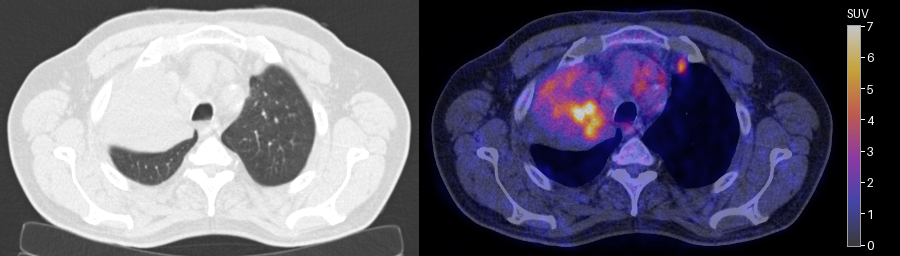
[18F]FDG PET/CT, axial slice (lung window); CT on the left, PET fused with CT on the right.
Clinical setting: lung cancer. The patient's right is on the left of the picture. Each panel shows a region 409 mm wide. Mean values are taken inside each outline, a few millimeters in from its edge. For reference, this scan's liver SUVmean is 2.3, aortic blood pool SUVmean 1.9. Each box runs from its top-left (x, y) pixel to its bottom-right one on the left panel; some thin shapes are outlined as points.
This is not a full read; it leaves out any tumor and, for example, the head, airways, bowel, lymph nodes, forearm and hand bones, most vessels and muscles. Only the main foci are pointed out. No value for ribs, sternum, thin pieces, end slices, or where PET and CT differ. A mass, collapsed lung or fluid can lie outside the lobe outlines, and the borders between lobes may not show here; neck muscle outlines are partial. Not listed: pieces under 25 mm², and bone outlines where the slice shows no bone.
The slice passes through the chest.
Outlined structures:
- Lower lobe of the right lung: (109, 147) to (156, 169)
- Upper lobe of the left lung: (221, 65) to (314, 186); mean SUV 0.5, well below the liver
- Upper lobe of the right lung: outline (195, 131) (196, 141) (168, 178) (157, 184) (143, 184) (125, 175) (129, 173) (126, 167) (129, 162) (145, 164) (147, 170) (148, 164) (150, 167) (157, 159) (151, 153) (168, 150) (190, 139); mean SUV 0.7, well below the liver
- Left paraspinal muscles: (218, 187) to (248, 213); mean SUV 0.7
- Right paraspinal muscles: (172, 185) to (205, 213); mean SUV 0.8
- Left scapula: outline (352, 148) (362, 148) (368, 155) (352, 165) (349, 178) (335, 199) (334, 209) (342, 220) (331, 223) (320, 215) (306, 215) (290, 226) (288, 218) (292, 213) (321, 204) (341, 186) (347, 174) (347, 153); mean SUV 1.0
- Right scapula: outline (59, 147) (73, 150) (74, 175) (87, 197) (104, 211) (129, 216) (131, 226) (117, 219) (97, 223) (86, 219) (89, 204) (73, 180) (70, 165) (55, 156) (54, 151); mean SUV 0.8
- Sternum: (178, 25) to (246, 49)
- Vertebra: (192, 138) to (229, 165) and outline (195, 170) (209, 179) (229, 173) (232, 175) (231, 180) (225, 181) (215, 193) (211, 215) (209, 198) (201, 185) (190, 177) (190, 172); mean SUV 1.6
- Right ribs: (135, 37) to (160, 67) and (92, 84) to (110, 119) and (103, 165) to (126, 189)
- Left ribs: (258, 37) to (280, 61) and (312, 102) to (327, 133) and (289, 173) to (313, 192)
Increased uptake in the chest, right of the midline covers (116, 69) to (182, 139) (peak above the display maximum of SUV 7). There is a focus of increased uptake in the chest, left of the midline, next to the upper lobe of the left lung (SUV up to 5.1 here), at (254, 59) to (262, 72). A focus of increased uptake lies in the chest, near the midline, at (211, 67) to (226, 93); SUV up to 4.0 here. There is a focus of increased uptake in the chest, left of the midline (SUV up to 3.6 here), at (235, 74) to (241, 86).